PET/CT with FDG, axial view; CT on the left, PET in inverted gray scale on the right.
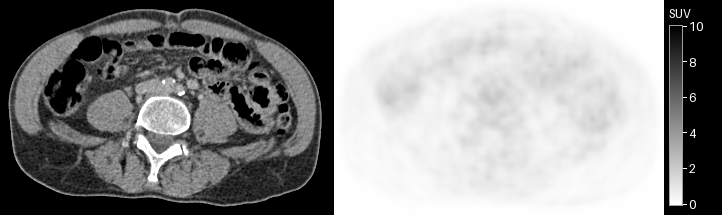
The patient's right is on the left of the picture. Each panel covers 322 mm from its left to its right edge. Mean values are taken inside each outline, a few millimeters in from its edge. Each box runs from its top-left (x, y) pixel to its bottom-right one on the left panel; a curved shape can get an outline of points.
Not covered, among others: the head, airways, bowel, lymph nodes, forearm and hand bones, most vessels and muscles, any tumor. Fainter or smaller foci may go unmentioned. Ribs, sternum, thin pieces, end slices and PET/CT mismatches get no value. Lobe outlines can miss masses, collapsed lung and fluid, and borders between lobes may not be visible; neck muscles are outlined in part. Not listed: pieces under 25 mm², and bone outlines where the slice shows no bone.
The slice passes through the abdomen.
Left common iliac artery at (174, 85) to (186, 95). The right common iliac artery is at (162, 77) to (175, 89). The left deep back muscles are at (162, 154) to (227, 195), SUVmean 0.7. Right deep back muscles, (91, 143) to (147, 189), SUVmean 0.6. Left psoas, (196, 99) to (233, 139), SUVmean 0.6. Right psoas, (86, 91) to (132, 129), SUVmean 0.6. The vertebrae (parts of two levels) are at (137, 97) to (190, 135) and outline (140, 137) (149, 143) (156, 154) (162, 154) (174, 145) (178, 145) (181, 150) (179, 155) (171, 156) (162, 163) (156, 171) (155, 181) (148, 179) (151, 172) (150, 157) (137, 147) and (182, 145) to (189, 153), SUVmean 1.4.